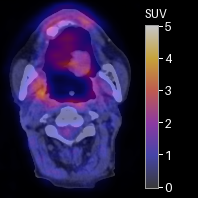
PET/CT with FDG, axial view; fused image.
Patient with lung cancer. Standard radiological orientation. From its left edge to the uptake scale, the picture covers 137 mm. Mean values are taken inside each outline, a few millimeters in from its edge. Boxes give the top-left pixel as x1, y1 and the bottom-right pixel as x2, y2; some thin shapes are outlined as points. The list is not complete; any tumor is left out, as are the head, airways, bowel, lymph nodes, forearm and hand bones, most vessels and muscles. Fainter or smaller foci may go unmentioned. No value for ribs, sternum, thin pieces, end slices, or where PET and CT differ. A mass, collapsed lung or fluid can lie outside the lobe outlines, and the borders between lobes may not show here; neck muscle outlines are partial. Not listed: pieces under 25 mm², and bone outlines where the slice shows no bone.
Level of the upper cervical spine.
| Structure | Location |
|---|---|
| cervical vertebrae (parts of two levels) | x1=58 y1=106 x2=77 y2=119 and x1=90 y1=111 x2=97 y2=119 and x1=41 y1=114 x2=47 y2=121 and x1=56 y1=116 x2=81 y2=125 and x1=45 y1=125 x2=55 y2=136 and x1=84 y1=126 x2=94 y2=133 and x1=78 y1=131 x2=92 y2=139 and x1=53 y1=133 x2=61 y2=139 and x1=62 y1=139 x2=72 y2=144 |
There is a focus of increased uptake at the level of the upper neck, right of the midline, in front of the spine (SUV up to 3.5 here), at x1=34 y1=80 x2=46 y2=99. There is a focus of increased uptake at the level of the upper neck, over 4 cm in front of the spine, near the midline (SUV up to 2.9 here), at x1=60 y1=61 x2=76 y2=65.